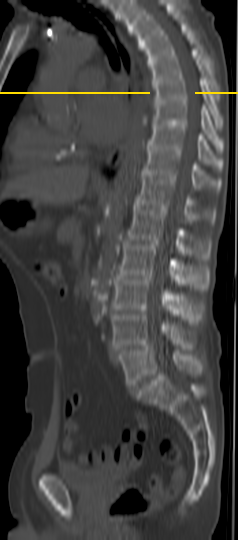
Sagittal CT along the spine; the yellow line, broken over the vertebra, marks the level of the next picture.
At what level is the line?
Level: T8.
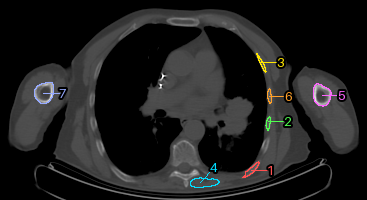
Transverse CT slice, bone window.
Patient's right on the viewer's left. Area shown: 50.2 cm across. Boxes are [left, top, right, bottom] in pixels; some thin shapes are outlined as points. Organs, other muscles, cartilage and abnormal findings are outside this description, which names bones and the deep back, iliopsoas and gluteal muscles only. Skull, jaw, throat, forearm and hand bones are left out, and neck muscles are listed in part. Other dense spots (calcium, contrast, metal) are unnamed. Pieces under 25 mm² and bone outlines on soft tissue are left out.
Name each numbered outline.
1: left 8th rib
2: left 6th rib
3: left 4th rib
4: left deep back muscles
5: left humerus
6: left 5th rib
7: right humerus
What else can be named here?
Part of T7: [184, 180, 187, 186]
T8 vertebra: [173, 140, 197, 166] and [170, 171, 198, 179]
Left 3rd rib: [230, 26, 240, 35]
Left 7th rib: [261, 139, 268, 152]
Right 3rd rib: [119, 25, 136, 39]
Right 4th rib: [94, 61, 101, 79]
Right 5th rib: [90, 93, 93, 106]
Right 6th rib: [90, 117, 96, 130]
Right 7th rib: [96, 140, 104, 155]
Right 8th rib: [111, 167, 135, 182]
Sternum: [167, 17, 198, 25]
Right deep back muscles: [152, 178, 182, 188]